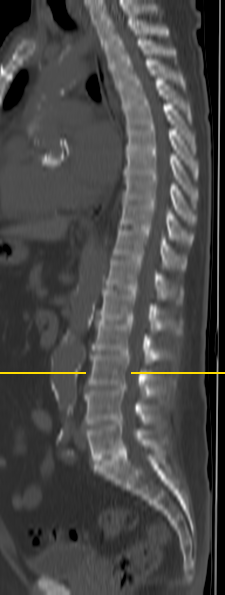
Sagittal CT along the spine; the yellow line, broken over the vertebra, marks the level of the next picture.
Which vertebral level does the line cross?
The line crosses the L3 vertebral body.
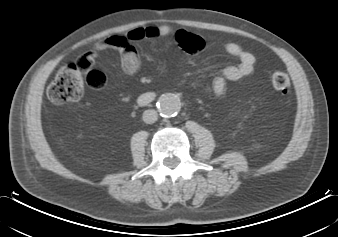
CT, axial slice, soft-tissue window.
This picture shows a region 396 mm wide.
Body composition at L3:
Skeletal muscle: 152 cm², mean density 7 HU
Subcutaneous fat: 182 cm²
Visceral fat: 298 cm²